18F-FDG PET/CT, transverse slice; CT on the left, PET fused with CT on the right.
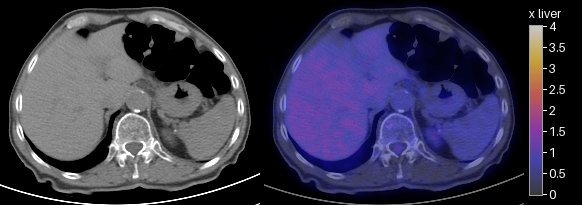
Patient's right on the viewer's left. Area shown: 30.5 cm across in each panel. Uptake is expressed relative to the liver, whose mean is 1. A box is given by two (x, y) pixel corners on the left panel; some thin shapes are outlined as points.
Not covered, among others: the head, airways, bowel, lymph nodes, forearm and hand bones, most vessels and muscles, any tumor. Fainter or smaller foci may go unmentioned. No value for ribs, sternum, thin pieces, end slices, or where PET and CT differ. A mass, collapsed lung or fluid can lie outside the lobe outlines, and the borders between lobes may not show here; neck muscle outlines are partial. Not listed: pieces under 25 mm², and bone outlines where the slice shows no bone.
Lower chest and upper abdomen.
| Structure | Location | Uptake |
|---|---|---|
| left kidney | (166, 133)-(170, 140) | - |
| liver | (22, 23)-(142, 159) | mean uptake on this slice 1.0 times the whole liver's mean |
| right lower lobe | outline (113, 114) (115, 115) (111, 123) (106, 155) (92, 167) (79, 172) (54, 167) (40, 158) (31, 146) (30, 143) (36, 150) (54, 160) (83, 159) (107, 136) | - |
| spleen | (177, 97)-(234, 159) | mean uptake 0.7 times the liver's |
| stomach | (156, 80)-(202, 117) | mean uptake 0.7 times the liver's |
| aorta | (126, 91)-(148, 110) | mean uptake 0.8 times the liver's |
| inferior vena cava | (102, 98)-(112, 106) | - |
| left deep back muscles | (141, 161)-(189, 180) | mean uptake 0.3 times the liver's |
| right deep back muscles | (88, 164)-(131, 183) | mean uptake 0.4 times the liver's |
| vertebrae (parts of two levels) | (115, 114)-(153, 165) and (133, 171)-(137, 177) | mean uptake 0.7 times the liver's |
| right ribs | (28, 56)-(36, 72) and (16, 94)-(20, 111) and (17, 125)-(23, 139) and (109, 144)-(116, 157) and (31, 152)-(47, 166) and (62, 173)-(79, 178) | - |
| left ribs | (214, 49)-(224, 61) and (231, 76)-(238, 88) and (238, 100)-(243, 113) and (231, 129)-(238, 144) and (153, 141)-(171, 160) and (202, 158)-(218, 168) | - |